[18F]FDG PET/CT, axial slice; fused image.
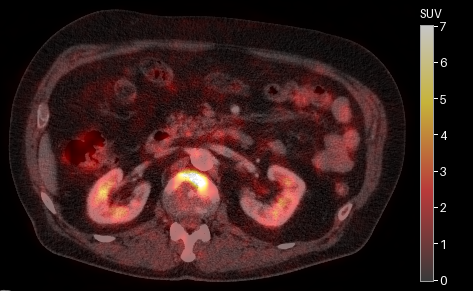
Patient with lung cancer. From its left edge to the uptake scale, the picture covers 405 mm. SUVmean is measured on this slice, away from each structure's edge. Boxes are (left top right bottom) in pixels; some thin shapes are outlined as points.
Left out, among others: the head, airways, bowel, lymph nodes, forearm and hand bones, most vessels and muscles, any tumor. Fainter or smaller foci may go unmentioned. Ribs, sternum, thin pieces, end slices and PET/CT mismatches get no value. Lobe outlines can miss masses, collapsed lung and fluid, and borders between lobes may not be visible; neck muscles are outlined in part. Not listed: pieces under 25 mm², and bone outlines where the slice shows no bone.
The slice passes through the abdomen.
Anatomy and uptake:
- Left kidney: (240 164 305 225); SUVmean about 2.3
- Right kidney: (87 169 149 223); SUVmean about 2.5
- Liver: (38 132 57 194)
- Pancreas: (167 117 208 136); SUVmean about 1.4
- Aorta: (190 149 214 170); SUVmean about 1.6
- Inferior vena cava: (158 147 171 154)
- Left deep back muscles: (197 234 269 270); SUVmean about 0.8
- Right deep back muscles: (107 232 180 267); SUVmean about 0.8
- Left psoas: (218 204 225 220)
- Right psoas: (155 203 162 216)
- Vertebrae (parts of two levels): (167 172 217 196) and (170 223 179 239) and (201 226 209 240) and (175 228 203 260)
- Right ribs: (38 104 48 128) and (41 194 55 213) and (95 235 114 240)
- Left ribs: (338 204 351 219) and (278 243 293 248)
On PET there is increased uptake at (100 188 106 196), in or next to the right kidney (peak SUV 4.6 in this picture).
There is a focus of increased uptake at the edge of the spine (peak over SUV 7, where the scale ends), at (177 171 207 192).